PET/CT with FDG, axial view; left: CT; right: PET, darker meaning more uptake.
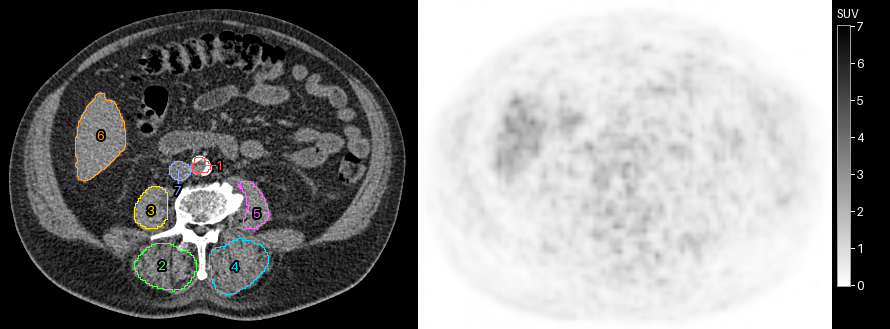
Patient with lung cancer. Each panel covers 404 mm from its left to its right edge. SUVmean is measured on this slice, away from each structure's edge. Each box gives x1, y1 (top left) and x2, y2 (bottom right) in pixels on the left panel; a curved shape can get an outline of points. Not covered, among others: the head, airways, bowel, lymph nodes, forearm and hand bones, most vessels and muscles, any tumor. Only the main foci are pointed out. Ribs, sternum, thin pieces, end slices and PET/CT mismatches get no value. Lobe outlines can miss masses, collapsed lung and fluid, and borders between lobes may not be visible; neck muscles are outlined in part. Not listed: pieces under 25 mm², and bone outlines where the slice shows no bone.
Abdominal level.
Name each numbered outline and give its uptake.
1: aorta, SUVmean about 1.7, similar to the liver
2: right deep back muscles, SUVmean about 0.6
3: right psoas, SUVmean about 0.8
4: left deep back muscles, SUVmean about 0.8
5: left psoas, SUVmean about 0.8
6: liver, SUVmean about 2.0
7: inferior vena cava, SUVmean about 1.6, below the liver
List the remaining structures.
Vertebra: outline 215,185 219,188 226,185 231,191 235,210 212,224 184,222 182,225 198,237 217,232 217,241 207,242 203,248 205,276 199,279 198,249 194,242 184,241 182,233 152,237 175,227 175,202 183,189; SUVmean about 1.3